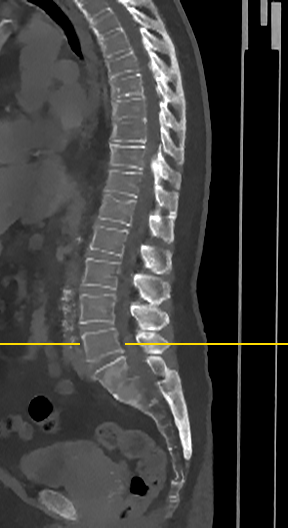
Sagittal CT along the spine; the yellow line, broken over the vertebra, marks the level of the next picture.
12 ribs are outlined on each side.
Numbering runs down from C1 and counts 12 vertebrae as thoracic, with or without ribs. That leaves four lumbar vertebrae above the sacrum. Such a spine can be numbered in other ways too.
The line crosses the L4 vertebral body.
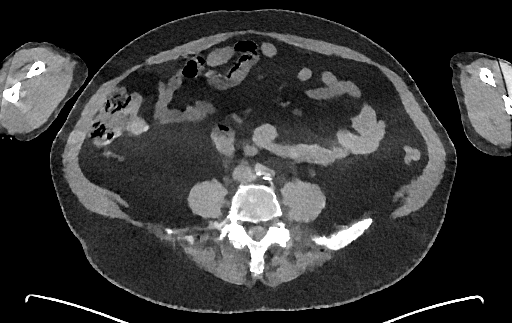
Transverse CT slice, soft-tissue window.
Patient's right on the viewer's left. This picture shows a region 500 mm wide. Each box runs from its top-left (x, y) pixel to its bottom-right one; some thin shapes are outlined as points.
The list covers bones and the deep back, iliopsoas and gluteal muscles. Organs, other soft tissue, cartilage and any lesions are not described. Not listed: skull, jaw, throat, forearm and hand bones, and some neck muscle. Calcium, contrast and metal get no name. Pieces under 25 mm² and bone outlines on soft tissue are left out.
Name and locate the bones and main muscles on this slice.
L4 vertebra: (210, 186) to (284, 273). The left ilium is at outline (368, 217) (372, 217) (369, 227) (340, 250) (327, 250) (316, 242) (318, 237) (331, 237). Right ilium at (173, 235) to (194, 241) and (163, 229) to (172, 236). Left deep back muscles: (268, 246) to (319, 282). The right deep back muscles are at (189, 240) to (248, 280). The left psoas is at (283, 183) to (322, 220). The right psoas is at (191, 181) to (227, 217).